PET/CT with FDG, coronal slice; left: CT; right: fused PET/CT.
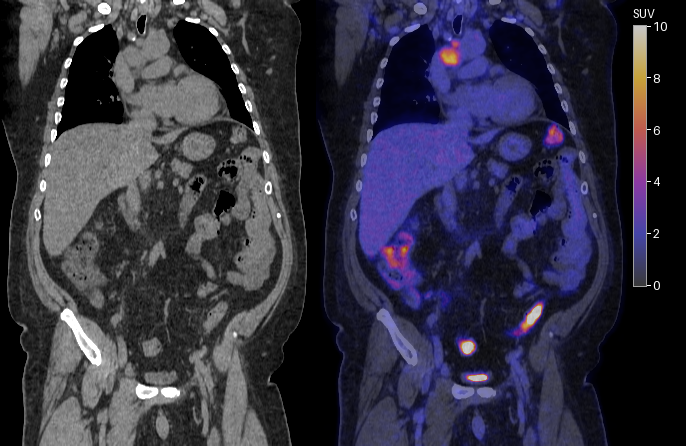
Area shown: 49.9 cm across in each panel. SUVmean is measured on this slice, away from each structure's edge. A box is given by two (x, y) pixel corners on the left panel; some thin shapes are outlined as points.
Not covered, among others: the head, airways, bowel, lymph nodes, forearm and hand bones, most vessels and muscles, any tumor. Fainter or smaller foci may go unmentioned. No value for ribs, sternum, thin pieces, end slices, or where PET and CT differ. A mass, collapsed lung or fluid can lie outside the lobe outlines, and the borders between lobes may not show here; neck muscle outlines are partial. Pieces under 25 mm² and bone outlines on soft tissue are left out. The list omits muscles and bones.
The plane lies in the middle of the trunk.
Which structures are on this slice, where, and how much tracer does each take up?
Bladder (144, 371)-(176, 386): peak above the display maximum of SUV 10. Liver, (43, 122)-(182, 254), mean SUV 2.2. Lower lobe of the left lung at (247, 124)-(252, 128). The lower lobe of the right lung is at (56, 112)-(121, 135), mean SUV 0.9, below the liver. Middle lobe of the right lung (62, 86)-(121, 116): mean SUV 0.6, well below the liver. Upper lobe of the left lung outline (182, 19) (186, 23) (198, 24) (205, 28) (217, 40) (227, 58) (231, 71) (234, 73) (234, 79) (243, 101) (243, 106) (248, 112) (250, 123) (244, 123) (232, 118) (222, 93) (223, 89) (218, 82) (193, 69) (186, 62) (173, 34) (175, 26): mean SUV 0.5, well below the liver. Upper lobe of the right lung (65, 24)-(117, 93): mean SUV 0.5, well below the liver. The pancreas is at (171, 159)-(191, 177), mean SUV 1.5, below the liver. Stomach with its contents (182, 133)-(215, 160): mean SUV 1.5, below the liver. Right lobe of the thyroid: (130, 9)-(136, 20). Heart muscle outline (194, 73) (206, 77) (215, 86) (218, 93) (218, 109) (217, 113) (209, 120) (195, 125) (183, 125) (175, 121) (174, 117) (180, 117) (181, 119) (195, 117) (202, 114) (209, 104) (207, 89) (199, 81) (189, 81) (184, 85) (178, 85) (180, 79): mean SUV 1.2, below the liver. The left atrium is at (136, 86)-(177, 114), mean SUV 1.8, below the liver. Right atrium, (132, 108)-(153, 121), mean SUV 1.9, similar to the liver. Left ventricle, (173, 82)-(208, 118), mean SUV 1.8, below the liver. The aorta is at (143, 35)-(168, 58) and (148, 240)-(162, 267), mean SUV 1.9, similar to the liver. Left external iliac or femoral artery, (196, 359)-(212, 389), mean SUV 1.6, below the liver. The right iliac artery is at (111, 315)-(120, 324). Left external iliac or femoral vein: (195, 373)-(204, 393). The right external iliac vein is at (118, 338)-(126, 366), mean SUV 1.5, below the liver. The IVC is at (126, 177)-(140, 214) and (129, 119)-(154, 137), mean SUV 2.0, similar to the liver. The portal or splenic vein is at (172, 178)-(177, 184). The pulmonary artery is at (140, 58)-(170, 78), mean SUV 1.9, similar to the liver.
Focal uptake in the chest, near the midline, next to the aorta, at (122, 40)-(142, 65): SUV up to 8.4 here. Focal uptake in the lower chest or upper abdomen, left of the midline, at (232, 124)-(245, 141): SUV up to 6.7 here.
Further areas of uptake in the abdomen or pelvis: (66, 245)-(92, 268), (204, 303)-(226, 331), (143, 339)-(159, 354), (90, 236)-(93, 239) and (199, 332)-(202, 333); highest among them: peak above the display maximum of SUV 10.